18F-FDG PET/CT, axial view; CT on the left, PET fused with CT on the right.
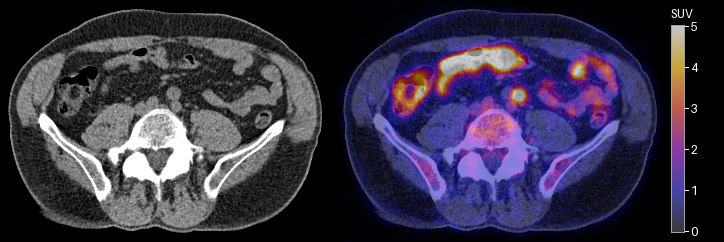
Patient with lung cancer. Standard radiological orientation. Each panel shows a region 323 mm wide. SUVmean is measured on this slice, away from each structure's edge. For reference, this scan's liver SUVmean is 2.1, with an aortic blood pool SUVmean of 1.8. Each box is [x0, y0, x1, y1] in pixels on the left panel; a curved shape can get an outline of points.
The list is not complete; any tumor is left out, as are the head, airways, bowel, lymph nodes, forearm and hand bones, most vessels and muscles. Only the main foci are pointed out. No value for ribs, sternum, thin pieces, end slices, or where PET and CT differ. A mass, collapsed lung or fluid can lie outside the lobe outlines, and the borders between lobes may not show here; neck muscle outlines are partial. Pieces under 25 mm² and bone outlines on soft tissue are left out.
Lower abdomen, at the iliac crests.
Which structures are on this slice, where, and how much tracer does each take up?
Outlined structures:
Left common iliac artery: [171, 101, 180, 112]
Right iliac artery: [146, 96, 157, 106]
Left common iliac vein: [151, 104, 165, 109]
Right common iliac vein: [134, 102, 147, 115]
Left deep back muscles: [166, 179, 207, 225]; SUVmean 0.7
Right deep back muscles: [109, 176, 153, 221]; SUVmean 0.7
Left gluteus medius: outline 272,141 276,141 276,151 267,165 239,185 225,188 231,173; SUVmean 0.6
Right gluteus medius: outline 44,135 77,162 87,178 87,189 81,188 55,163 44,146; SUVmean 0.7
Left psoas: [191, 110, 236, 149]; SUVmean 0.8
Right psoas: [83, 104, 131, 146]; SUVmean 0.9
Left ilium: outline 281,120 284,121 283,130 242,160 218,187 215,197 210,199 204,181 216,163 251,146; SUVmean 1.5
Right ilium: outline 40,114 52,121 67,143 99,161 109,181 105,199 98,200 80,163 41,128 38,122; SUVmean 1.5
Sacrum: [109, 152, 117, 163]
Vertebra: outline 153,111 168,111 177,118 186,139 201,149 192,154 183,148 178,150 178,160 185,171 174,179 161,179 176,151 172,145 155,149 135,145 122,153 112,149 123,146 132,136 135,124 and [127, 157, 158, 180]; SUVmean 2.1
There is increased uptake outside the named organs at [178, 89, 190, 101], [80, 85, 91, 101] and [238, 64, 248, 77] (highest among them: peak above SUV 5, the top of the scale). Uptake is also increased at [104, 47, 185, 90] (peak above SUV 5, the top of the scale).